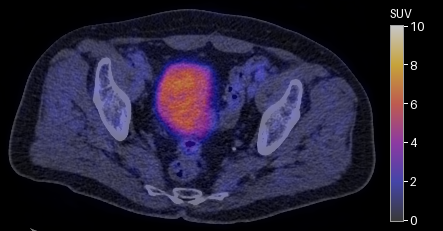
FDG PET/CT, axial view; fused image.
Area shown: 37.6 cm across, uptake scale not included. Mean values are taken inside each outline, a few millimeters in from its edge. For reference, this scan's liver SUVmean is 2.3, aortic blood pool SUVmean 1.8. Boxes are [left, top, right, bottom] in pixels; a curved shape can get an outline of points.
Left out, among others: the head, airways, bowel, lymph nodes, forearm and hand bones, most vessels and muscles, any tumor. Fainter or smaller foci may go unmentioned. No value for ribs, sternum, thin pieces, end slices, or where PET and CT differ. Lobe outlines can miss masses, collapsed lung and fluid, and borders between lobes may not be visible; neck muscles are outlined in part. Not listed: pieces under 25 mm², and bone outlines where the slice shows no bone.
Pelvis.
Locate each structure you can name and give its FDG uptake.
[{"structure": "urinary bladder", "location": "[157, 64, 209, 122]", "uptake": "peak SUV 6.8 in this picture"}, {"structure": "left external iliac artery", "location": "[255, 70, 266, 80]"}, {"structure": "right external iliac artery", "location": "[132, 53, 143, 65]"}, {"structure": "left external iliac vein", "location": "[247, 81, 257, 97]"}, {"structure": "right external iliac vein", "location": "[141, 62, 152, 80]"}, {"structure": "left gluteus maximus", "location": "[230, 158, 345, 205]", "uptake": "SUVmean 0.7"}, {"structure": "right gluteus maximus", "location": "outline 42,122 61,138 83,144 123,167 141,184 146,198 140,202 133,200 97,178 36,160 33,146", "uptake": "SUVmean 0.6"}, {"structure": "left gluteus medius", "location": "[276, 92, 351, 165]", "uptake": "SUVmean 0.8"}, {"structure": "right gluteus medius", "location": "[42, 64, 84, 140]", "uptake": "SUVmean 1.0"}, {"structure": "left gluteus minimus", "location": "outline 313,86 321,86 326,92 320,117 298,142 291,148 284,148 285,141 309,106", "uptake": "SUVmean 0.8"}, {"structure": "right gluteus minimus", "location": "[70, 61, 103, 129]", "uptake": "SUVmean 0.9"}, {"structure": "left iliopsoas", "location": "[255, 62, 313, 106]", "uptake": "SUVmean 0.8"}, {"structure": "right iliopsoas", "location": "[92, 45, 141, 95]", "uptake": "SUVmean 0.9"}, {"structure": "left ilium", "location": "[258, 79, 301, 154]", "uptake": "SUVmean 1.0"}, {"structure": "right ilium", "location": "[93, 58, 131, 140]", "uptake": "SUVmean 1.1"}, {"structure": "sacrum", "location": "[145, 186, 226, 205]", "uptake": "SUVmean 0.6"}]